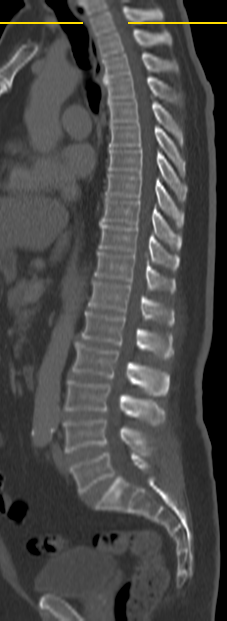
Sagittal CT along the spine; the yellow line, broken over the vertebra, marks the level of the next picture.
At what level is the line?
The line runs through the body of T1.
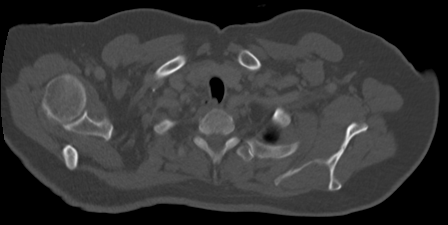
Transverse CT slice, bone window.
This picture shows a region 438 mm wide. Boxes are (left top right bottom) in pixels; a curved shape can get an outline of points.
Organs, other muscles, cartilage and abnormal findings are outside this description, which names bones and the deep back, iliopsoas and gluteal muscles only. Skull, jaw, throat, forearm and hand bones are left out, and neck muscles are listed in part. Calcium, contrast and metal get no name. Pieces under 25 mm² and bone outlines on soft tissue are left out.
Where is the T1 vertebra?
At (198 110 234 133) and outline 195,137 205,140 207,146 215,153 219,153 226,146 226,142 239,141 226,150 220,157 220,161 215,164 212,157 202,147 195,144.
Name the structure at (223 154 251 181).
Left deep back muscles.
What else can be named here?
Left scapula: outline 352,122 364,123 367,128 350,139 334,168 339,188 328,188 329,170 324,163 316,161 275,184 275,179 289,170 315,159 326,159 334,153
Right clavicle: (153 55 186 80)
Right 1st rib: (154 120 174 133)
Left 1st rib: (272 108 290 126)
Right deep back muscles: (177 150 208 176)
Right humerus: (42 74 86 124)
Left 2nd rib: (247 140 297 158)
Part of T2: (237 145 253 159) and (228 137 237 141)
Left clavicle: (238 50 260 70)
Right scapula: (62 109 112 139) and (62 145 78 169)